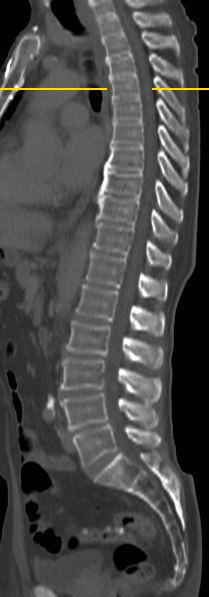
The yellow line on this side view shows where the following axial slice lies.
The slice is at T5.
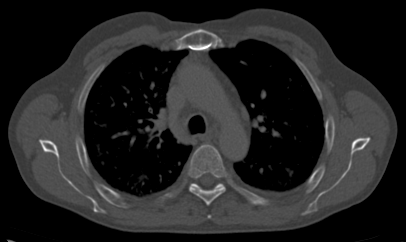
Transverse CT slice, bone window.
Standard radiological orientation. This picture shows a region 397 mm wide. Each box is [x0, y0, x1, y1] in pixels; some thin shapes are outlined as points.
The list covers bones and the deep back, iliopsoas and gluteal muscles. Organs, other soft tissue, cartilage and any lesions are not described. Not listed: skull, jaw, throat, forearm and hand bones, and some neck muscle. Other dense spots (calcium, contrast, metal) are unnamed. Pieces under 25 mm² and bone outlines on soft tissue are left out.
On this slice:
T5 vertebra: [188, 144, 224, 179] and [188, 186, 226, 205]
Left 3rd rib: [295, 59, 322, 98]
Left 4th rib: [326, 116, 334, 154]
Left 5th rib: [306, 165, 323, 192]
Left 6th rib: [226, 174, 268, 204]
Right 3rd rib: [78, 65, 103, 110]
Right 4th rib: [76, 138, 89, 174]
Right 5th rib: [96, 184, 128, 207]
Right 6th rib: [162, 191, 177, 200]
Sternum: [177, 29, 220, 50]
Left scapula: outline 360,137 368,137 369,141 362,149 357,150 352,155 351,164 347,172 333,187 318,198 316,209 306,212 308,206 317,196 331,187 346,170 350,159 351,144 355,139
Right scapula: outline 41,139 50,140 55,144 62,173 81,192 91,197 103,211 95,211 91,200 79,193 62,176 56,156 43,150 39,142
Left deep back muscles: [213, 196, 249, 218]
Right deep back muscles: [167, 196, 203, 220]